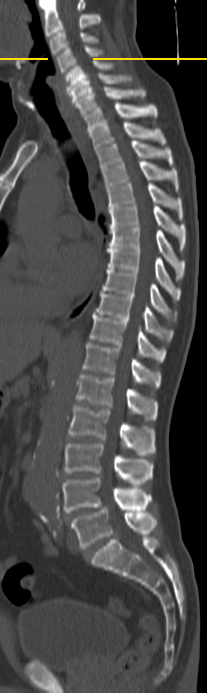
The yellow line on this side view shows where the following axial slice lies.
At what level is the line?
The line runs through the body of C4.
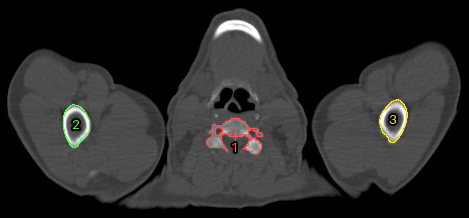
Transverse CT slice, bone window.
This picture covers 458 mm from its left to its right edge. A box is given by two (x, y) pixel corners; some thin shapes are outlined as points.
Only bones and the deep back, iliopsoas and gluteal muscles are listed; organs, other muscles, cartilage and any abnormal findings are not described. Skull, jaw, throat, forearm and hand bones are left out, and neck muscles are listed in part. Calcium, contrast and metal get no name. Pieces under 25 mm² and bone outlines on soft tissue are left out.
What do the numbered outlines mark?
1: C4
2: right humerus
3: left humerus